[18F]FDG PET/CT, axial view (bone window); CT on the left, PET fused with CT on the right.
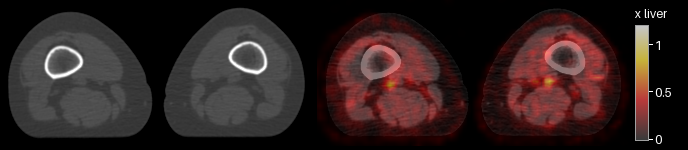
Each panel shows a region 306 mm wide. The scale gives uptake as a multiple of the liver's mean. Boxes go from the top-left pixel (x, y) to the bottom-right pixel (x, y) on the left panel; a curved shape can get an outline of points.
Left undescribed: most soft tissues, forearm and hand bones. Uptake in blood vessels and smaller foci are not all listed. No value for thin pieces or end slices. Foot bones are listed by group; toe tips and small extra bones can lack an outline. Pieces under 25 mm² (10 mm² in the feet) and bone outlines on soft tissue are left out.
Thigh level.
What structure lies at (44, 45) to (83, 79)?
Right femur, mean uptake 0.1 times the liver's.
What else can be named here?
Left femur: (228, 41) to (267, 74); mean uptake 0.1 times the liver's